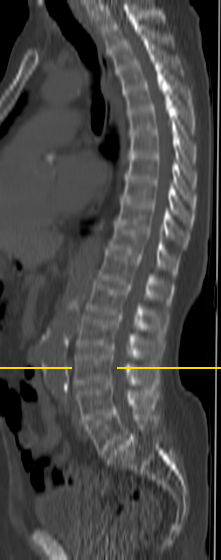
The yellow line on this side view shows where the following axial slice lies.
The slice is at L3.
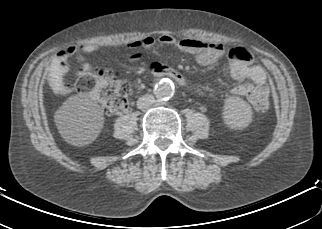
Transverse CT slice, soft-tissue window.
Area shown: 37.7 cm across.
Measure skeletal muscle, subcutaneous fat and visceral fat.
Skeletal muscle: 132 cm², mean density 7 HU
Subcutaneous fat: 225 cm²
Visceral fat: 157 cm², mean density -88 HU